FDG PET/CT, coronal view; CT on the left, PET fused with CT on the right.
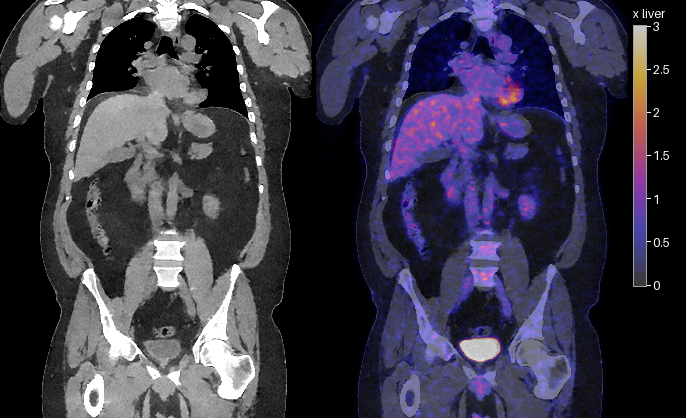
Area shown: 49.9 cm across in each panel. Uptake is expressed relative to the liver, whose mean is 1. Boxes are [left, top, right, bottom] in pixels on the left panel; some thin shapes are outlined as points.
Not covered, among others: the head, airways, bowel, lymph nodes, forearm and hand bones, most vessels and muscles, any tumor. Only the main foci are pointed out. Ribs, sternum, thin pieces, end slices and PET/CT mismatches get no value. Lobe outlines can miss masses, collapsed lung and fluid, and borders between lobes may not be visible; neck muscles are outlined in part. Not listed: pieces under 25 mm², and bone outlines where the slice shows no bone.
The plane lies in the middle of the trunk.
Outlined structures:
Urinary bladder: [143, 339, 179, 358]; peak above 3 times the liver's mean, the top of the scale
Gallbladder: [119, 146, 131, 159]
Left kidney: [203, 195, 218, 216]
Liver: [74, 93, 170, 179] and [187, 111, 191, 113]; mean uptake on this slice 1.0 times the whole liver's mean
Left lower lobe: [200, 85, 247, 115]; mean uptake 0.3 times the liver's
Right lower lobe: outline 129,83 134,84 129,88 102,90 101,92 97,92 87,97 90,91 102,89 107,85
Right middle lobe: [91, 64, 137, 90]; mean uptake 0.3 times the liver's
Left upper lobe: [186, 14, 239, 92]; mean uptake 0.3 times the liver's
Right upper lobe: [93, 18, 153, 70]; mean uptake 0.2 times the liver's
Pancreas: [190, 141, 211, 158] and [141, 154, 153, 182]; mean uptake 0.5 times the liver's
Stomach: [182, 113, 214, 137]; mean uptake 0.6 times the liver's
Myocardium: [185, 90, 201, 102]; peak uptake 2.4 times the liver's mean
Left atrium: [147, 66, 187, 97]; mean uptake 0.8 times the liver's
Aorta: [166, 184, 177, 218] and [182, 35, 195, 49]; mean uptake 0.8 times the liver's
Left iliac vein: [178, 275, 194, 316]; mean uptake 0.7 times the liver's
Right iliac vein: [143, 272, 154, 298]; mean uptake 0.8 times the liver's
Inferior vena cava: [147, 180, 162, 231] and [147, 93, 165, 105]; mean uptake 0.9 times the liver's
Portal and splenic vein: outline 140,131 143,131 144,133 144,134 140,136 140,144 143,146 145,146 146,148 152,148 153,146 156,150 156,152 149,153 142,148 142,146 140,144 140,141 138,140 138,134 140,133 and [190, 153, 195, 158]
Pulmonary artery: [141, 56, 163, 65] and [182, 53, 198, 63]; mean uptake 0.8 times the liver's
Left gluteus medius: [233, 274, 254, 349]; mean uptake 0.2 times the liver's
Right gluteus medius: [66, 293, 87, 356]; mean uptake 0.2 times the liver's
Left gluteus minimus: [227, 304, 240, 352]; mean uptake 0.3 times the liver's
Right gluteus minimus: [88, 294, 99, 338]; mean uptake 0.2 times the liver's
Left iliopsoas: [183, 234, 228, 321]; mean uptake 0.2 times the liver's
Right iliopsoas: outline 145,245 147,245 150,253 149,271 140,295 140,301 135,305 126,331 121,332 118,331 98,289 101,288 110,298 121,298 124,294 124,283 126,282 129,263 and [106, 369, 107, 378]; mean uptake 0.2 times the liver's
Left ilium and acetabulum: outline 234,264 238,265 240,272 235,280 228,303 228,312 226,313 224,325 226,338 223,342 212,339 204,347 200,347 196,362 193,353 194,343 202,329 221,306 222,300 229,291; mean uptake 0.4 times the liver's
Left pubic bone: [166, 370, 179, 384]
Right ilium and acetabulum: outline 86,269 92,269 95,287 111,318 113,328 116,332 132,340 144,355 144,358 124,357 119,352 119,349 105,337 98,303 94,295 82,282 83,273; mean uptake 0.5 times the liver's
Right pubic bone: [146, 363, 159, 377]
Left femur: [200, 340, 254, 399]; mean uptake 0.2 times the liver's
Right femur: [84, 374, 103, 417] and [109, 345, 118, 358]; mean uptake 0.3 times the liver's
Right humerus: [49, 14, 62, 29]
Left scapula: outline 263,0 270,0 277,5 265,18 265,23 263,24 265,32 268,33 267,43 258,39 257,25 244,14 258,18 264,13 264,6 261,2; mean uptake 0.4 times the liver's
Right scapula: [62, 10, 86, 32] and [44, 0, 62, 3]; mean uptake 0.4 times the liver's
Vertebrae (parts of six levels): [157, 0, 174, 4] and [156, 4, 177, 17] and [161, 19, 174, 28] and [168, 232, 173, 233] and [154, 239, 182, 258] and [154, 267, 181, 286]; mean uptake 0.9 times the liver's
Right ribs: outline 144,6 148,6 148,7 149,8 150,8 152,10 151,10 150,11 150,12 144,12 144,11 143,10 139,10 138,11 138,12 137,13 136,13 133,16 133,17 132,17 131,18 126,18 125,19 124,19 123,18 122,18 123,18 124,17 124,15 128,15 129,14 129,13 131,13 132,12 132,11 135,11 136,10 140,10 141,9 142,9 144,7 and [102, 26, 112, 33] and [93, 45, 98, 52] and [89, 61, 93, 70] and [86, 80, 91, 89] and [80, 98, 84, 105] and [74, 115, 79, 125] and [69, 140, 75, 150] and [69, 170, 72, 178]
Left ribs: [180, 3, 207, 14] and [218, 24, 229, 33] and [232, 46, 238, 53] and [236, 65, 242, 73] and [240, 83, 245, 90] and [246, 98, 249, 105] and [249, 113, 253, 120] and [250, 133, 255, 143] and [256, 156, 260, 164] and [259, 185, 262, 192]